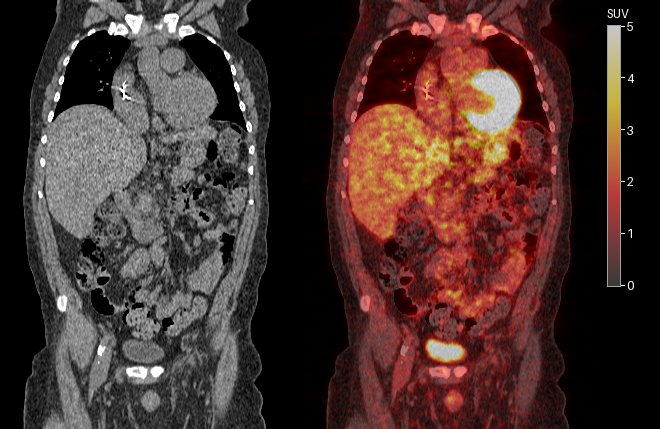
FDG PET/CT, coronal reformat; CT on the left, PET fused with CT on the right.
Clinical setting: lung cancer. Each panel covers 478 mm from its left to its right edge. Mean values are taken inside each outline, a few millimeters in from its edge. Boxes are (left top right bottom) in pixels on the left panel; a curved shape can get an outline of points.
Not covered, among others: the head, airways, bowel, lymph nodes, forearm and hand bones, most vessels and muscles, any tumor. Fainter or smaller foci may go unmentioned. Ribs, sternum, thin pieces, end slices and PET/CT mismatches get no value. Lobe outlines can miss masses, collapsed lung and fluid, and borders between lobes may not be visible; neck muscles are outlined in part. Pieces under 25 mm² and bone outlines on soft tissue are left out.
The plane lies in the middle of the trunk.
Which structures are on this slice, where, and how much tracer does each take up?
The urinary bladder is at (123 341 163 362), peak above SUV 5, the top of the scale. Liver (45 105 145 237) and (163 127 214 141): SUVmean 2.6. Left lower lobe at (232 116 245 128). Right lower lobe: (95 103 112 110) and (54 111 61 117). Right middle lobe (56 69 112 110): SUVmean 0.7. The left upper lobe is at (180 34 241 119), SUVmean 0.6. The right upper lobe is at (65 32 128 76), SUVmean 0.6. The pancreas is at (171 167 193 184) and (136 191 150 211), SUVmean 2.6. Spleen: (241 163 244 168). Stomach (178 135 205 168) and (160 150 169 154): SUVmean 3.5. Myocardium outline 183,73 200,75 210,82 216,94 216,104 211,115 200,125 176,128 168,125 165,119 166,116 171,120 189,120 198,116 206,106 206,90 200,83 195,83 194,81 173,83 171,81 173,77: above SUV 5, the top of the scale. Left atrium (154 96 167 113): SUVmean 2.2. Right atrium (113 71 146 121): SUVmean 2.1. Left ventricle, (159 82 206 119), above SUV 5, the top of the scale. Aorta, (137 45 167 91), SUVmean 2.0. Left external iliac or femoral artery: (195 347 202 364). Right external iliac or femoral artery outline 106,333 109,333 109,338 98,358 97,372 94,377 91,377 90,373 100,341: SUVmean 1.3. Left femoral vein at (189 356 193 366). The right femoral vein is at (98 345 111 377), SUVmean 1.2. Inferior vena cava (123 118 148 138): SUVmean 1.7. Pulmonary artery (160 49 183 70): SUVmean 1.9. The left iliopsoas is at (211 318 226 344). The right iliopsoas is at (67 311 96 368), SUVmean 0.8. Left pubic bone near the pubic tubercle at (150 365 163 377). Right pubic bone near the pubic tubercle (126 365 146 377): SUVmean 2.0. The right ilium is at (57 294 66 310). Left clavicle, (164 13 177 33), SUVmean 2.2. Right clavicle, (125 15 141 33), SUVmean 1.8. The sternum is at (159 24 162 29). Right ribs at (107 22 125 35) and (88 30 94 35) and (71 41 78 48) and (63 56 68 65) and (59 77 62 83) and (54 92 59 100) and (48 111 52 121) and (42 135 45 141) and (40 157 44 166) and (38 191 41 196). The left ribs are at (180 26 193 35) and (207 37 214 42) and (224 51 229 59) and (231 66 235 74) and (234 82 238 91) and (239 101 244 110) and (247 122 250 130) and (250 144 253 153) and (248 165 252 173) and (250 199 252 203).